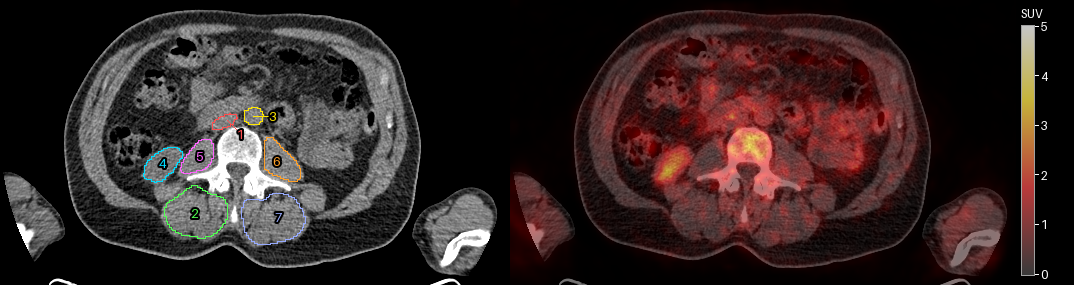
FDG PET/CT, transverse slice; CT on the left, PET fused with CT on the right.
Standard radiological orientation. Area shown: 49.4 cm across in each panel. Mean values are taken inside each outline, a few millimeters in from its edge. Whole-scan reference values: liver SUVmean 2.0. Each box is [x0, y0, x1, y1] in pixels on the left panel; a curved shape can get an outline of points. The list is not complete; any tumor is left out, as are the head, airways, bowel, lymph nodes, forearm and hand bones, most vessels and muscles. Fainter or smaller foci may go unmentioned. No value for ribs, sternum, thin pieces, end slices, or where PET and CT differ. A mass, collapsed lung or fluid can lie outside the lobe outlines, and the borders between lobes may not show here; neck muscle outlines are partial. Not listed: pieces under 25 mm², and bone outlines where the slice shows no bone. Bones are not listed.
Abdominal level.
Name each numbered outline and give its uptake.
1: inferior vena cava, SUVmean 1.2, below the liver
2: right deep back muscles, SUVmean 0.5
3: aorta, SUVmean 1.3, below the liver
4: right kidney, SUVmean 2.3, above the liver
5: right psoas, SUVmean 0.5
6: left psoas, SUVmean 0.8
7: left deep back muscles, SUVmean 0.6